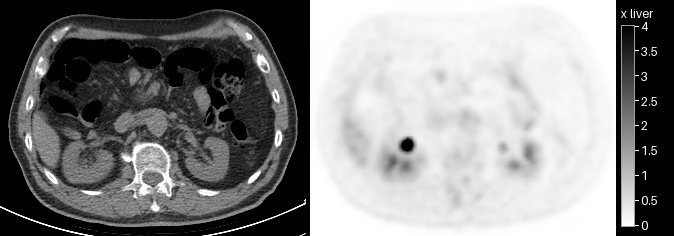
[18F]FDG PET/CT, transverse slice; CT on the left, PET in inverted gray scale on the right.
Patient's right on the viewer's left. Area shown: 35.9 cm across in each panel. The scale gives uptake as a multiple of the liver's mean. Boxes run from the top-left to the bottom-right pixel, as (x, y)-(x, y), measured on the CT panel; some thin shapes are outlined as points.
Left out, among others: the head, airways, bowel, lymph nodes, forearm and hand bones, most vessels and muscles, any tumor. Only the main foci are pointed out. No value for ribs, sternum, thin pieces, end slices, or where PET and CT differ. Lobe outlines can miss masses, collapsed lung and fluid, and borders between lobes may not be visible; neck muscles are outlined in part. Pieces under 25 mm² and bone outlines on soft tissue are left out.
The slice passes through the abdomen.
| Structure | Location | Uptake |
|---|---|---|
| left kidney | (185, 137)-(229, 181) | mean uptake 1.2 times the liver's |
| right kidney | (63, 141)-(113, 182) | mean uptake 1.2 times the liver's |
| liver | (32, 113)-(60, 167) | mean uptake on this slice 1.0 times the whole liver's mean |
| aorta | (146, 114)-(167, 135) | mean uptake 0.7 times the liver's |
| inferior vena cava | (114, 113)-(133, 131) | mean uptake 0.7 times the liver's |
| left deep back muscles | (162, 188)-(226, 212) | mean uptake 0.3 times the liver's |
| right deep back muscles | (74, 193)-(148, 214) | mean uptake 0.4 times the liver's |
| right psoas | (123, 167)-(130, 177) | - |
| vertebrae (parts of two levels) | (124, 143)-(181, 197) and (158, 188)-(163, 191) and (151, 203)-(158, 210) | mean uptake 0.7 times the liver's |
| right ribs | (26, 96)-(32, 109) and (26, 134)-(30, 149) and (45, 170)-(56, 183) and (82, 191)-(99, 194) | - |
| left ribs | (272, 90)-(279, 102) and (275, 131)-(281, 146) and (248, 171)-(259, 183) and (198, 190)-(218, 195) | - |
On PET there is increased uptake at (79, 157)-(86, 167), (89, 137)-(104, 152) and (93, 163)-(98, 169), in or next to the right kidney (brightest of these: peak above 4 times the liver's mean, the top of the scale).